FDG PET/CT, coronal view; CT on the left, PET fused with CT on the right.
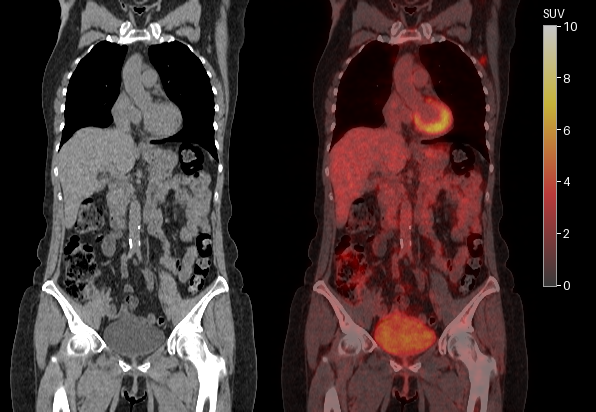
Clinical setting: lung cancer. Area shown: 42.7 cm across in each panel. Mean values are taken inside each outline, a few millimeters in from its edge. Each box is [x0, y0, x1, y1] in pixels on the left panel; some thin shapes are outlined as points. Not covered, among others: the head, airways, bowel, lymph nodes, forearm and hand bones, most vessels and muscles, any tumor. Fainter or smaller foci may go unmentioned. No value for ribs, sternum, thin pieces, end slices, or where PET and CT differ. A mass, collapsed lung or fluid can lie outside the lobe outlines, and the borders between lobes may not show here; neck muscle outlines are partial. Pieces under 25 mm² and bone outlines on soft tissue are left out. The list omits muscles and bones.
The plane lies in the middle of the trunk.
Outlined structures:
- Urinary bladder: [104, 320, 164, 355]; peak SUV 5.4 in this picture
- Gallbladder: [96, 180, 105, 192]
- Liver: [59, 127, 135, 227]; SUVmean 2.8
- Left lower lobe: [162, 109, 217, 160]; SUVmean 0.5
- Right lower lobe: outline 85,112 100,114 106,118 111,118 112,121 106,126 94,126 93,124 80,126 60,145 65,118 74,114 84,114; SUVmean 0.6
- Right middle lobe: [64, 90, 118, 117]; SUVmean 0.6
- Left upper lobe: [148, 41, 213, 115]; SUVmean 0.5
- Right upper lobe: [66, 41, 126, 95]; SUVmean 0.4
- Pancreas: [112, 182, 133, 209] and [149, 169, 169, 181]; SUVmean 2.5
- Stomach: [142, 148, 176, 171]; SUVmean 2.2
- Myocardium: outline 158,101 171,101 175,103 181,112 181,124 175,134 171,136 156,136 144,128 144,118 147,124 156,131 169,131 176,124 176,112 170,106 158,104; SUVmean 3.6
- Left atrium: [144, 110, 149, 115]
- Right atrium: [111, 92, 140, 124]; SUVmean 2.1
- Left ventricle: [143, 101, 176, 130]; SUVmean 4.0
- Aorta: [122, 54, 148, 106] and [129, 200, 140, 246]; SUVmean 2.1
- Left common iliac artery: [135, 247, 141, 259]
- Left iliac artery: [158, 292, 164, 302]
- Right common iliac artery: [125, 247, 134, 259]
- Right iliac artery: [105, 292, 107, 297]
- Left iliac vein: [165, 307, 170, 319]
- Right iliac vein: [101, 305, 105, 315]
- Inferior vena cava: [115, 124, 131, 143]; SUVmean 2.4
- Portal and splenic vein: [101, 169, 124, 181]
- Pulmonary artery: [141, 69, 156, 87]; SUVmean 2.0